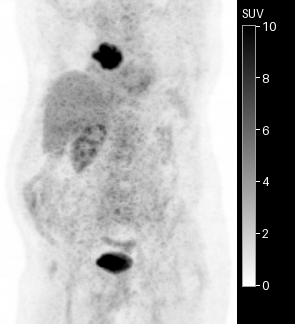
FDG PET of the trunk, maximum intensity projection, left anterior oblique view, rotated 25°, from the shoulders to the upper thighs; darker means more uptake.
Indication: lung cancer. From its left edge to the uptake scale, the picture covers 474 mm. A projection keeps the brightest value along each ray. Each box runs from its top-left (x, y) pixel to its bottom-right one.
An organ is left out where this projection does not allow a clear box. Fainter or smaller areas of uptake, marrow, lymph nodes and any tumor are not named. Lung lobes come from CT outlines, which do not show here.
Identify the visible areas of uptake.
From top to bottom:
- Liver: (37, 71) to (135, 161); projected value about SUV 3.7
- Right kidney: (66, 119) to (109, 177); peak SUV 7.5 in this picture
- Urinary bladder: (94, 251) to (134, 276); peak above SUV 10, the top of the scale
An area of increased uptake lies in the chest, right of the midline, covering (90, 41) to (124, 72); peak above SUV 10, the top of the scale. There is a focus of increased uptake over the spine (peak SUV 5.7 in this picture), at (114, 208) to (120, 216). A focus of increased uptake lies over the spine, at (117, 142) to (128, 147); peak SUV 5.0 in this picture.
Further increased uptake at (115, 241) to (134, 247) (peak SUV 4.9 in this picture) lies outside the named organs, though on this projection it may overlap them.